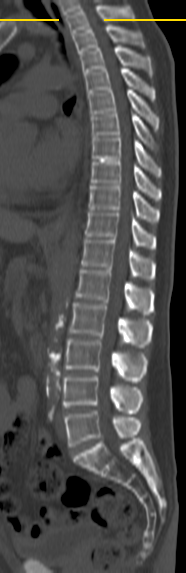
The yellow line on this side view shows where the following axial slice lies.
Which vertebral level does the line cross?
The line crosses the T2 vertebral body.
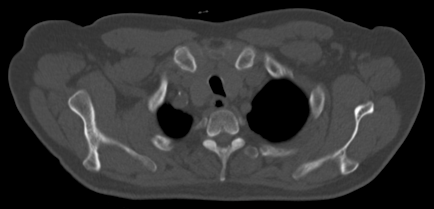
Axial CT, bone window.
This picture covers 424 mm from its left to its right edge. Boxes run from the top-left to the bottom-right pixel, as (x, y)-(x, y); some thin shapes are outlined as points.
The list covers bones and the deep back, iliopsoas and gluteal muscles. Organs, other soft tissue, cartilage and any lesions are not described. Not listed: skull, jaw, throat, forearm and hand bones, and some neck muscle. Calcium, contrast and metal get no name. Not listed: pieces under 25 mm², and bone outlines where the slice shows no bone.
The T2 vertebra is at (205, 111)-(239, 136) and outline (204, 140) (214, 141) (215, 145) (220, 147) (243, 141) (243, 145) (232, 151) (226, 160) (223, 171) (225, 179) (220, 179) (223, 168) (220, 157) (203, 145). Part of T3 at (244, 146)-(257, 157) and (232, 138)-(242, 142). Left 1st rib: (266, 57)-(292, 77). Left 2nd rib at (310, 87)-(323, 117). Left 3rd rib: (260, 146)-(291, 154). Right 1st rib: (149, 78)-(166, 111). Right 2nd rib at (152, 135)-(172, 150). Sternum at (224, 43)-(235, 56). Left clavicle at (234, 45)-(255, 69). The right clavicle is at (172, 46)-(196, 71). Left scapula at outline (368, 101) (372, 102) (373, 111) (360, 120) (346, 150) (347, 156) (357, 166) (344, 174) (332, 160) (301, 175) (299, 169) (303, 163) (332, 153) (348, 140) (354, 129) (355, 107). Right scapula at outline (79, 90) (88, 93) (101, 130) (148, 157) (156, 165) (154, 171) (115, 144) (103, 145) (99, 149) (99, 170) (84, 165) (88, 148) (83, 122) (68, 105) (69, 98). Left deep back muscles at (229, 154)-(260, 179). The right deep back muscles are at (184, 151)-(219, 177).